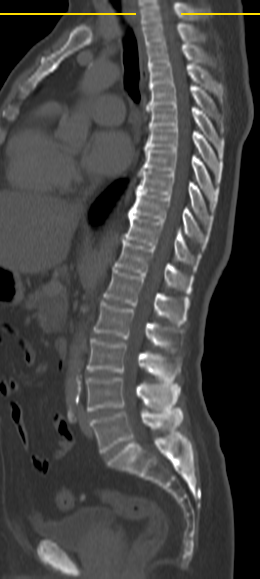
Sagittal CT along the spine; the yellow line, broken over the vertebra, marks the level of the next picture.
The slice is at T1.
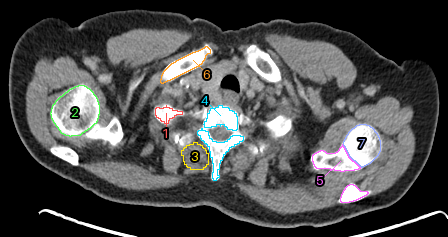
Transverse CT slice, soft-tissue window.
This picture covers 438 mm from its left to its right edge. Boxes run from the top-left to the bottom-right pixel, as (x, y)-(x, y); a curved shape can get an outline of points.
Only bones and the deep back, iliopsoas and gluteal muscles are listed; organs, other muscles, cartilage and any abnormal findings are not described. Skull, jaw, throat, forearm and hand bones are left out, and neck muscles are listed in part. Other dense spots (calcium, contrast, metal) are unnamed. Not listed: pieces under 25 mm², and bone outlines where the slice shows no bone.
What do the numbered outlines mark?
1: right rib 1
2: right humerus
3: right paraspinal muscles
4: T1
5: left scapula
6: right clavicle
7: left humerus
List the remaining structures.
Part of T2: (180, 136)-(189, 144) and (249, 145)-(257, 152)
Left rib 1: (267, 116)-(290, 135)
Left clavicle: (246, 47)-(281, 83)
Right scapula: (81, 118)-(123, 146) and (52, 146)-(77, 164)
Left paraspinal muscles: (224, 148)-(251, 175)